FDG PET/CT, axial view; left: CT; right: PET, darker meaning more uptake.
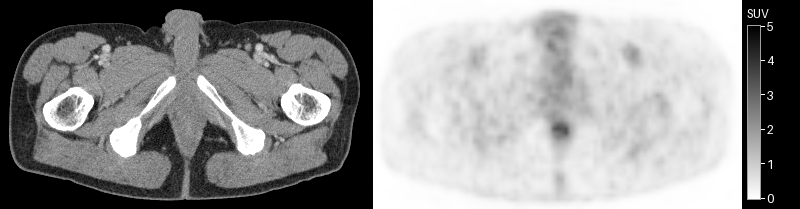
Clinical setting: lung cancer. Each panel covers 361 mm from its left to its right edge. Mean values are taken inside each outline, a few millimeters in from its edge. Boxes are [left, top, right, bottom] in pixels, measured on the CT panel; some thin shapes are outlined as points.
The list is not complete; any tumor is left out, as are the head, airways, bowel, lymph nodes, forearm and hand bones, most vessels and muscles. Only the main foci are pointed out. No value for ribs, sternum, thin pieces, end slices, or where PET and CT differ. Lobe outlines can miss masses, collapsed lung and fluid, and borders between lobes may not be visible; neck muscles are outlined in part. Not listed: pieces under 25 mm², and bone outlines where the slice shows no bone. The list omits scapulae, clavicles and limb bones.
Pelvis.
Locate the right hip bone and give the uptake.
Outline 170,76 174,78 174,86 140,116 136,151 124,157 113,149 110,135 115,128 137,118 158,87; SUVmean about 1.0.
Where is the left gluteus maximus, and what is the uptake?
At [209, 132, 326, 184]; SUVmean about 0.6.
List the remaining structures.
Right gluteus maximus: [38, 133, 168, 186]; SUVmean about 0.5
Left iliopsoas: [275, 68, 294, 86]; SUVmean about 0.6
Left hip bone: outline 197,76 203,76 214,87 225,106 241,122 263,132 265,135 259,151 243,154 238,149 233,128 198,86; SUVmean about 1.0
Right iliopsoas: [73, 68, 95, 87]; SUVmean about 0.7